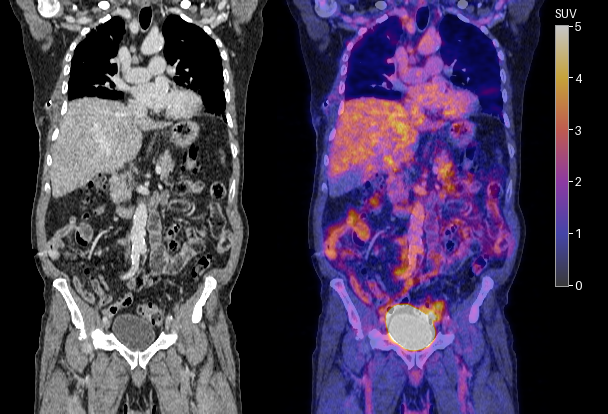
18F-FDG PET/CT, coronal slice; left: CT; right: fused PET/CT.
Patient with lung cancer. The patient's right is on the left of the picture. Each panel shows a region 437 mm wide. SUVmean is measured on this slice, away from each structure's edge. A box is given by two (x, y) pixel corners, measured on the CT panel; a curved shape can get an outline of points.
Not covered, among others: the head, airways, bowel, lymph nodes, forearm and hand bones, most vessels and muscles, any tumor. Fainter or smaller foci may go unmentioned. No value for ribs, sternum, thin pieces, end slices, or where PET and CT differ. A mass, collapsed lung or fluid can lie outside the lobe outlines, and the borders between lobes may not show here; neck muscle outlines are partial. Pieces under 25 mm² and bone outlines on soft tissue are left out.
The plane lies in the middle of the trunk.
Anatomy and uptake:
Urinary bladder: (112, 315)-(154, 349); peak above SUV 5, the top of the scale
Liver: (50, 97)-(169, 198); SUVmean 2.6
Left lower lobe: (203, 103)-(210, 111)
Right lower lobe: (93, 92)-(123, 100)
Right middle lobe: (68, 75)-(116, 98); SUVmean 0.8
Left upper lobe: (162, 15)-(224, 111); SUVmean 0.8
Right upper lobe: (70, 17)-(125, 78); SUVmean 0.9
Pancreas: (112, 176)-(130, 201) and (157, 154)-(173, 177); SUVmean 2.4
Spleen: (219, 148)-(224, 162)
Stomach: (165, 122)-(198, 145); SUVmean 1.8
Myocardium: (165, 88)-(198, 119); SUVmean 1.9
Left atrium: (132, 81)-(171, 110); SUVmean 2.5
Right atrium: (131, 101)-(139, 108)
Left ventricle: (166, 94)-(185, 111); SUVmean 2.6
Aorta: (130, 200)-(147, 250) and (141, 36)-(164, 53); SUVmean 2.3
Left common iliac artery: (141, 249)-(144, 256)
Left external iliac or femoral artery: (166, 315)-(171, 319)
Right iliac artery: (121, 249)-(139, 278); SUVmean 2.8
Right external iliac artery: (103, 317)-(106, 321)
Left external iliac or femoral vein: (165, 318)-(169, 329)
Right external iliac or femoral vein: (103, 320)-(109, 329)
Inferior vena cava: (128, 105)-(146, 117) and (124, 232)-(129, 258)
Portal and splenic vein: (99, 139)-(111, 153) and (155, 165)-(160, 173)
Pulmonary artery: (124, 58)-(164, 81); SUVmean 1.9
Right gluteus medius: (52, 307)-(54, 314)
Left gluteus minimus: (206, 313)-(209, 317)
Right gluteus minimus: (56, 292)-(67, 327); SUVmean 0.7
Left iliopsoas: (172, 285)-(204, 364); SUVmean 1.1
Right iliopsoas: (72, 292)-(100, 329) and (67, 350)-(86, 372); SUVmean 1.1
Left pubic bone: outline (162, 332) (176, 332) (177, 338) (175, 342) (170, 346) (156, 349) (144, 368) (142, 368) (138, 354) (150, 347); SUVmean 1.5
Left ilium: outline (207, 275) (212, 275) (215, 284) (200, 307) (201, 312) (198, 321) (193, 323) (194, 307) (203, 293); SUVmean 1.6
Right acetabulum and pubic bone: outline (95, 328) (104, 333) (112, 333) (121, 345) (134, 352) (135, 366) (131, 368) (129, 363) (114, 347) (112, 349) (95, 347) (91, 336) (91, 332); SUVmean 1.9
Right ilium: outline (57, 277) (64, 277) (73, 302) (78, 307) (83, 322) (84, 334) (79, 334) (79, 328) (74, 325) (71, 311) (62, 292) (53, 286) (53, 281); SUVmean 1.6
Left clavicle: (181, 0)-(189, 8)
Right clavicle: (99, 2)-(107, 8)
Right humerus: (38, 0)-(58, 16); SUVmean 0.9
Right ribs: (99, 15)-(109, 23) and (81, 28)-(88, 35) and (70, 43)-(75, 50) and (65, 54)-(70, 61) and (63, 66)-(69, 74) and (62, 82)-(66, 93) and (62, 103)-(66, 113) and (52, 129)-(57, 139) and (48, 154)-(50, 164) and (44, 182)-(48, 190)
Left ribs: (180, 15)-(191, 21) and (204, 26)-(210, 33) and (215, 39)-(220, 46) and (221, 51)-(226, 59) and (223, 69)-(228, 81) and (225, 90)-(228, 102) and (227, 112)-(231, 126) and (232, 144)-(236, 156) and (229, 180)-(234, 198)
On PET there is increased uptake at (108, 303)-(160, 349), in or next to the urinary bladder (peak above SUV 5, the top of the scale).
There is also increased uptake at (158, 303)-(163, 308) (peak SUV 4.5 in this picture).